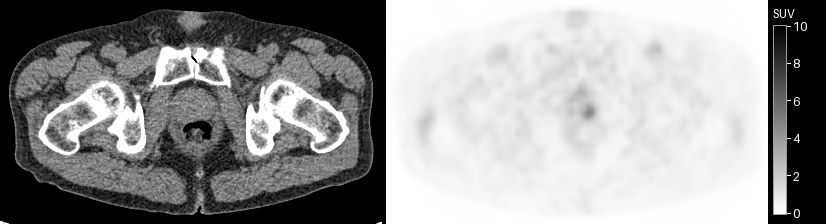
[18F]FDG PET/CT, axial view; left: CT; right: PET, darker meaning more uptake.
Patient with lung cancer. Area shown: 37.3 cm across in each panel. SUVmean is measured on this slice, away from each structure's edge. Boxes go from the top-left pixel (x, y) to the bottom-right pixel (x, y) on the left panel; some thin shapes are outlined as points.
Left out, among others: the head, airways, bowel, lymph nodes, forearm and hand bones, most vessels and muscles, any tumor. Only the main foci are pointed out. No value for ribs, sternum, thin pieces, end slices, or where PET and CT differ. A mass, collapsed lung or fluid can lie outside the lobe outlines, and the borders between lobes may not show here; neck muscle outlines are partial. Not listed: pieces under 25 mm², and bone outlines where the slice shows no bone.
The slice passes through the pelvis.
The left femoral artery is at (270, 44) to (278, 54). The right femoral artery is at (101, 44) to (114, 57). Left femoral vein at (258, 48) to (269, 60). Right femoral vein at (112, 48) to (123, 58). Left gluteus maximus, (215, 152) to (352, 200), SUVmean 0.6. Right gluteus maximus, (44, 155) to (181, 201), SUVmean 0.5. The left iliopsoas is at (278, 52) to (320, 91), SUVmean 0.8. The right iliopsoas is at (69, 56) to (101, 86), SUVmean 0.8. Left acetabulum and ischium, (246, 101) to (280, 155), SUVmean 0.9. Left pubic bone, (195, 48) to (229, 84), SUVmean 1.3. Right ischium, (109, 102) to (145, 154), SUVmean 1.0. Right pubic bone, (153, 47) to (192, 86), SUVmean 1.4. Left femur (264, 78) to (348, 152): SUVmean 0.7. Right femur (38, 80) to (124, 154): SUVmean 0.7.